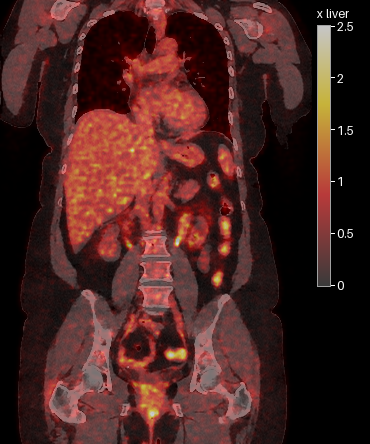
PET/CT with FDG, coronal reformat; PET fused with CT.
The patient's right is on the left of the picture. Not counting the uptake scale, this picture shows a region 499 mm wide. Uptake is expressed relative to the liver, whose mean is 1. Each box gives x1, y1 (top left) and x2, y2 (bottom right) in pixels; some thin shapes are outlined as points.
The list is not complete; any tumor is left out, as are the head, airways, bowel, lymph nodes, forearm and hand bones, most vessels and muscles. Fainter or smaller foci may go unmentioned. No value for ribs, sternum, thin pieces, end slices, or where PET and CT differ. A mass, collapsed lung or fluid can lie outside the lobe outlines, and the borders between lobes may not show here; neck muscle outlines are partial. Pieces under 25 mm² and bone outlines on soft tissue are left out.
The plane lies in the middle of the trunk.
On this slice:
Bladder: x1=147 y1=374 x2=153 y2=378
Right kidney: x1=98 y1=225 x2=120 y2=260
Liver: x1=65 y1=108 x2=158 y2=252 and x1=182 y1=136 x2=188 y2=139; here 1.0 times the whole liver's mean
Lower lobe of the left lung: x1=202 y1=96 x2=230 y2=137; about 0.3 x liver
Lower lobe of the right lung: x1=75 y1=95 x2=128 y2=119; about 0.2 x liver
Middle lobe of the right lung: x1=77 y1=70 x2=128 y2=100; about 0.2 x liver
Upper lobe of the left lung: x1=166 y1=11 x2=228 y2=99; about 0.2 x liver
Upper lobe of the right lung: x1=79 y1=10 x2=146 y2=73; about 0.2 x liver
Pancreas: x1=178 y1=179 x2=198 y2=200; about 0.7 x liver
Spleen: x1=218 y1=143 x2=233 y2=174; about 0.9 x liver
Stomach with its contents: x1=164 y1=141 x2=203 y2=167; about 0.9 x liver
Heart muscle: outline 183,88 196,91 201,96 205,106 205,118 203,124 191,132 174,132 164,123 165,116 175,125 190,125 199,117 199,108 196,101 189,95 181,94 180,91; about 0.6 x liver
Left atrium: x1=140 y1=83 x2=178 y2=115; about 0.9 x liver
Right atrium: x1=133 y1=105 x2=151 y2=119; about 1.0 x liver
Left ventricle: x1=167 y1=94 x2=198 y2=124; about 1.0 x liver
Aorta: x1=152 y1=181 x2=167 y2=222 and x1=157 y1=39 x2=177 y2=53; about 0.9 x liver
Left iliac vein: x1=168 y1=296 x2=182 y2=327
IVC: x1=133 y1=171 x2=151 y2=223 and x1=135 y1=118 x2=153 y2=137; about 1.0 x liver
Portal or splenic vein: x1=174 y1=191 x2=178 y2=197
Pulmonary artery: x1=143 y1=56 x2=177 y2=73; about 1.0 x liver
Left gluteus maximus: x1=239 y1=433 x2=246 y2=443
Right gluteus maximus: x1=48 y1=360 x2=51 y2=372
Left gluteus medius: x1=218 y1=301 x2=253 y2=379; about 0.3 x liver
Right gluteus medius: x1=49 y1=296 x2=88 y2=384; about 0.3 x liver
Left gluteus minimus: outline 214,335 217,335 221,353 234,376 232,382 226,378 218,363 213,347; about 0.3 x liver
Right gluteus minimus: outline 89,331 92,334 92,342 87,357 76,375 67,382 62,383 63,378 68,375 76,363 77,354 80,352 83,340; about 0.3 x liver
Left iliopsoas muscle: x1=171 y1=241 x2=215 y2=334; about 0.2 x liver
Right iliopsoas muscle: x1=96 y1=245 x2=139 y2=330; about 0.3 x liver
Left iliac bone and acetabulum: outline 223,294 228,294 229,299 217,316 211,335 213,357 219,365 220,372 218,374 202,375 201,378 199,375 196,376 196,382 201,384 205,393 199,390 190,390 190,381 195,362 194,343 196,336 207,327 216,315 218,300; about 0.4 x liver
Left ischiopubic ramus: x1=171 y1=403 x2=182 y2=415
Right iliac bone and acetabulum: x1=80 y1=290 x2=111 y2=390; about 0.4 x liver
Right ischiopubic ramus: x1=121 y1=403 x2=129 y2=414
Sacrum: x1=146 y1=310 x2=158 y2=315
Left femur: x1=200 y1=370 x2=251 y2=419 and x1=219 y1=415 x2=224 y2=422; about 0.2 x liver
Right femur: x1=49 y1=368 x2=102 y2=423; about 0.2 x liver
Left scapula: x1=235 y1=18 x2=262 y2=38 and x1=253 y1=1 x2=270 y2=10; about 0.4 x liver
Right scapula: x1=51 y1=0 x2=78 y2=18; about 0.4 x liver
Vertebrae (parts of six levels): x1=145 y1=0 x2=164 y2=7 and x1=150 y1=8 x2=160 y2=18 and x1=147 y1=230 x2=161 y2=233 and x1=141 y1=236 x2=168 y2=257 and x1=140 y1=261 x2=171 y2=282 and x1=139 y1=286 x2=171 y2=307; about 0.7 x liver
Right ribs: x1=103 y1=11 x2=114 y2=15 and x1=86 y1=20 x2=95 y2=25 and x1=80 y1=34 x2=84 y2=39 and x1=77 y1=48 x2=81 y2=53 and x1=74 y1=64 x2=79 y2=72 and x1=72 y1=84 x2=76 y2=93 and x1=72 y1=106 x2=76 y2=117 and x1=66 y1=134 x2=71 y2=144 and x1=62 y1=165 x2=65 y2=173 and x1=58 y1=198 x2=61 y2=205
Left ribs: x1=194 y1=13 x2=206 y2=19 and x1=214 y1=24 x2=221 y2=29 and x1=223 y1=38 x2=228 y2=44 and x1=227 y1=51 x2=231 y2=59 and x1=229 y1=68 x2=232 y2=75 and x1=229 y1=88 x2=232 y2=98 and x1=228 y1=111 x2=231 y2=124 and x1=232 y1=139 x2=236 y2=150 and x1=236 y1=168 x2=240 y2=177 and x1=241 y1=201 x2=243 y2=210
There is increased uptake outside the named organs at x1=149 y1=411 x2=156 y2=415, x1=168 y1=353 x2=173 y2=357 and x1=181 y1=350 x2=182 y2=354 (highest among them: peak above the display maximum of 2.5 x liver). Uptake is also increased at x1=175 y1=238 x2=179 y2=244 (peak above the display maximum of 2.5 x liver).